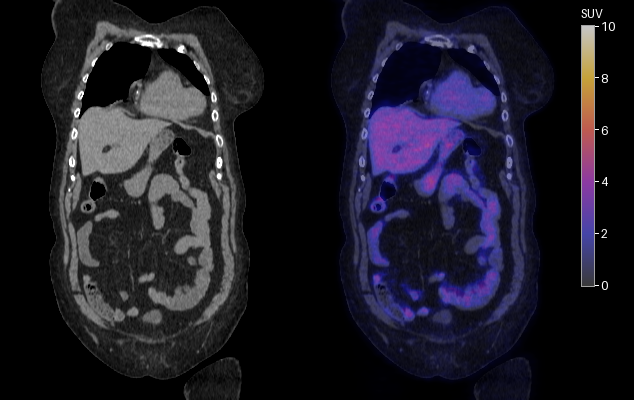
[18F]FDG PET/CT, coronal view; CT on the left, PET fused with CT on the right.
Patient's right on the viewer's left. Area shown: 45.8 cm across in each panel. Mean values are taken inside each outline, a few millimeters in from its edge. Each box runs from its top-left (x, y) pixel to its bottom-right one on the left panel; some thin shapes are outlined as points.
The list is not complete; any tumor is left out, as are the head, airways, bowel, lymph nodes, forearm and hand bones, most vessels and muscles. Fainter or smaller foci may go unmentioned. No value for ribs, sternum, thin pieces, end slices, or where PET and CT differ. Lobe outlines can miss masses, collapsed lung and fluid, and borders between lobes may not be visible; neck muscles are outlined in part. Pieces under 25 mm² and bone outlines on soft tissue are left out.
The plane lies in the front part of the trunk.
| Structure | Location | Uptake |
|---|---|---|
| liver | (78, 107) to (170, 174) | mean SUV 3.2 |
| middle lobe of the right lung | (81, 77) to (137, 111) | mean SUV 0.5 |
| upper lobe of the left lung | outline (159, 49) (174, 49) (178, 53) (185, 54) (206, 82) (207, 94) (196, 87) (194, 82) (180, 71) (179, 67) (163, 59) (158, 52) | mean SUV 0.4 |
| upper lobe of the right lung | (88, 42) to (148, 78) | mean SUV 0.4 |
| stomach with its contents | (149, 130) to (173, 160) and (124, 167) to (150, 195) | mean SUV 2.8; within 1 cm of its outline or inside it: SUV up to 4.6 here |
| heart muscle | (178, 88) to (205, 115) | mean SUV 1.9 |
| left ventricle | (189, 96) to (198, 110) | - |
| right ventricle | (139, 72) to (187, 120) | mean SUV 2.1 |
| sternum | (136, 35) to (159, 46) | - |
| right ribs | (106, 44) to (111, 50) and (92, 58) to (96, 66) and (82, 75) to (87, 81) and (78, 91) to (82, 99) and (74, 109) to (78, 117) and (71, 128) to (76, 139) and (69, 156) to (73, 166) | - |
| left ribs | (194, 61) to (198, 69) and (204, 77) to (209, 83) and (211, 93) to (215, 103) and (211, 111) to (217, 120) and (216, 135) to (221, 146) and (217, 158) to (221, 167) | - |